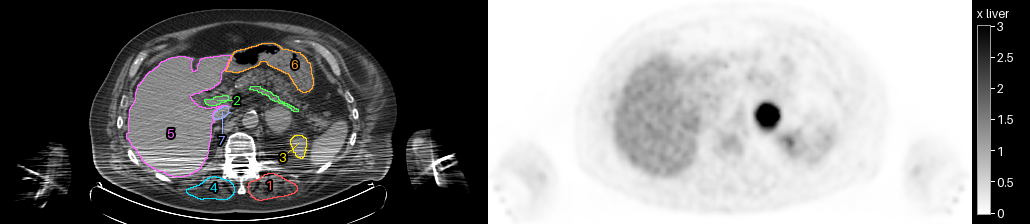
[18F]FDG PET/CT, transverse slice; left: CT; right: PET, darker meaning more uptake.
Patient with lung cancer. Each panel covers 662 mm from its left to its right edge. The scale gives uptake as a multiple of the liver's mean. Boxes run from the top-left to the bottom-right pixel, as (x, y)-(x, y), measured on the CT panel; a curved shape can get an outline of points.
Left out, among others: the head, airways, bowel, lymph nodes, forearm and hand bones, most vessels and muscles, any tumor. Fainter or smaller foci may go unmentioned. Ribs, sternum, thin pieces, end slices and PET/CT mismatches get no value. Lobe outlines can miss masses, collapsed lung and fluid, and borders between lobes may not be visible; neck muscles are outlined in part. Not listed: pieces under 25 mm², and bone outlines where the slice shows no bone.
The slice passes through the abdomen.
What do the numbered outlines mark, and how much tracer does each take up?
1: left paraspinal muscles, about 0.3 x liver
2: portal or splenic vein
3: left kidney
4: right paraspinal muscles, about 0.3 x liver
5: liver, here 1.0 times the whole liver's mean
6: stomach with its contents, about 0.4 x liver
7: IVC
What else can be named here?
Right adrenal: (212, 126)-(219, 137)
Pancreas: (236, 69)-(291, 99) and (308, 115)-(326, 126); about 0.4 x liver
Spleen: (311, 120)-(347, 164); about 0.6 x liver
Aorta: (242, 111)-(258, 127); about 0.7 x liver
Vertebrae (parts of two levels): (222, 133)-(266, 178) and (238, 170)-(252, 193) and (229, 171)-(236, 177); about 0.8 x liver
Right ribs: (121, 95)-(126, 105) and (118, 118)-(121, 126) and (128, 150)-(137, 163) and (156, 174)-(168, 181)
Left ribs: (346, 92)-(352, 102) and (353, 109)-(357, 118) and (350, 133)-(355, 144) and (318, 162)-(330, 172)
There is increased uptake at (267, 103)-(291, 128) (peak above the display maximum of 3 x liver).